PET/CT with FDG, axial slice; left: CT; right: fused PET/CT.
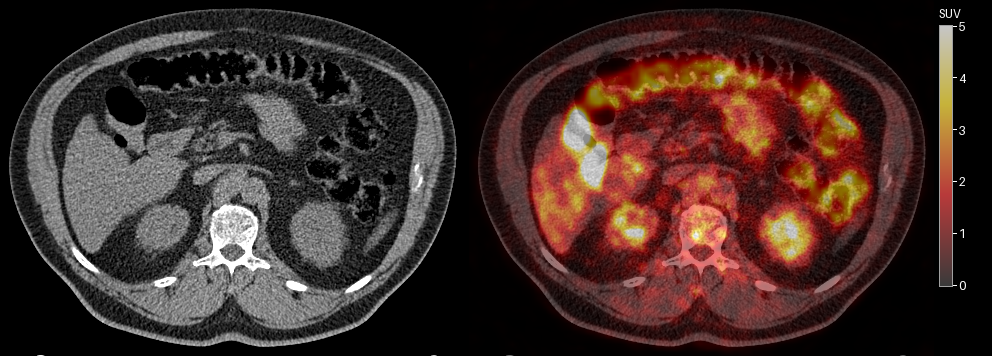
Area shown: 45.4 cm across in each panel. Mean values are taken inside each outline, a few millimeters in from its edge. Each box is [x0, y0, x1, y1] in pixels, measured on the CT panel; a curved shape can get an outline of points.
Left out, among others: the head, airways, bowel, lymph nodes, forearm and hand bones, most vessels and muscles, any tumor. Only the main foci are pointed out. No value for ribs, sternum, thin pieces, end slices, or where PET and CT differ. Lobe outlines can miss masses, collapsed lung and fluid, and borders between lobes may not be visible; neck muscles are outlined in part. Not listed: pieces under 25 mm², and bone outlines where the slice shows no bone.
The slice passes through the abdomen.
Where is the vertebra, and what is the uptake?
At [194, 206, 270, 272]; mean SUV 2.4.
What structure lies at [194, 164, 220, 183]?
IVC, mean SUV 1.3.
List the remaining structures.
Right kidney: [137, 204, 190, 248]; mean SUV 3.0
Left paraspinal muscles: [237, 270, 325, 325]; mean SUV 0.8
Left psoas muscle: [260, 240, 265, 249]
Liver: [61, 115, 186, 252]; mean SUV 2.0 outside the focus
Aorta: [241, 177, 266, 203]; mean SUV 1.5
Right psoas muscle: [197, 227, 206, 248]
Portal or splenic vein: [218, 130, 236, 146]
Pancreas: [195, 118, 230, 151]; mean SUV 1.1
Spleen: [368, 218, 390, 246]
Left kidney: [291, 201, 343, 265]; mean SUV 3.4
Right ribs: [72, 247, 97, 271] and [154, 277, 174, 286]
Left ribs: [346, 275, 371, 291] and [287, 281, 306, 289]
Left adrenal: [289, 180, 296, 185]
Right paraspinal muscles: [140, 269, 226, 320]; mean SUV 0.9
On PET there is increased uptake at [302, 218, 331, 245] and [316, 247, 327, 255], in or next to the left kidney (highest among them: peak above the display maximum of SUV 5). On PET there is increased uptake at [147, 216, 155, 223] and [155, 228, 174, 238], in or next to the right kidney (highest among them: peak above the display maximum of SUV 5).
An area of increased uptake lies at the edge of the liver, covering [94, 109, 137, 187]; peak above the display maximum of SUV 5.
There is also increased uptake at [365, 113, 382, 130], [245, 74, 255, 84], [375, 175, 383, 183] and [355, 195, 360, 202] (brightest of these: peak above the display maximum of SUV 5), outside the named organs.